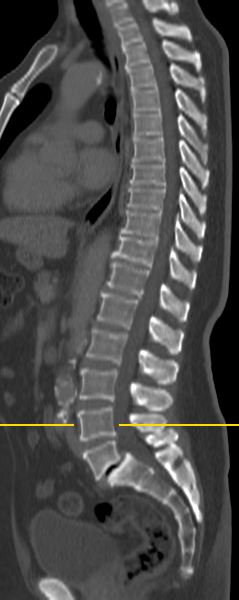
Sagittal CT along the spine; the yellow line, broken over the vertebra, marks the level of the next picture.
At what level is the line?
The slice is at L4.
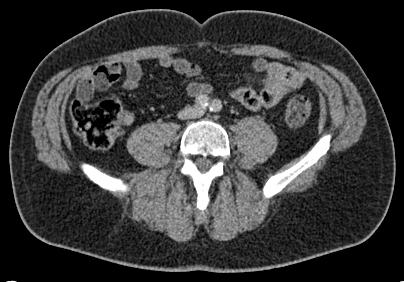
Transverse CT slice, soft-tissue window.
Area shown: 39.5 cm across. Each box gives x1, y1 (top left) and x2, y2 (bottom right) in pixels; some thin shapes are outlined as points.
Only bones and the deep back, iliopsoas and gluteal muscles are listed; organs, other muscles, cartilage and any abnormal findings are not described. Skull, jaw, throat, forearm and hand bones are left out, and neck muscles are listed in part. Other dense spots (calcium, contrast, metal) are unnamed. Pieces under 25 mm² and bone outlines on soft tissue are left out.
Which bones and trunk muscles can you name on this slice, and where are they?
[{"structure": "L4", "location": "x1=180 y1=121 x2=228 y2=155 and outline 186,161 203,176 217,165 222,165 221,175 214,176 208,185 208,201 204,209 197,206 197,190 192,177 182,172"}, {"structure": "left iliac bone", "location": "outline 326,134 331,136 327,152 268,198 265,187 269,179 299,164"}, {"structure": "right iliac bone", "location": "x1=80 y1=164 x2=128 y2=192"}, {"structure": "left paraspinal muscles", "location": "x1=210 y1=180 x2=264 y2=238"}, {"structure": "right paraspinal muscles", "location": "x1=134 y1=177 x2=195 y2=236"}, {"structure": "left gluteus medius", "location": "x1=288 y1=165 x2=324 y2=193"}, {"structure": "left psoas muscle", "location": "x1=233 y1=117 x2=273 y2=162"}, {"structure": "right psoas muscle", "location": "x1=128 y1=122 x2=176 y2=164"}]